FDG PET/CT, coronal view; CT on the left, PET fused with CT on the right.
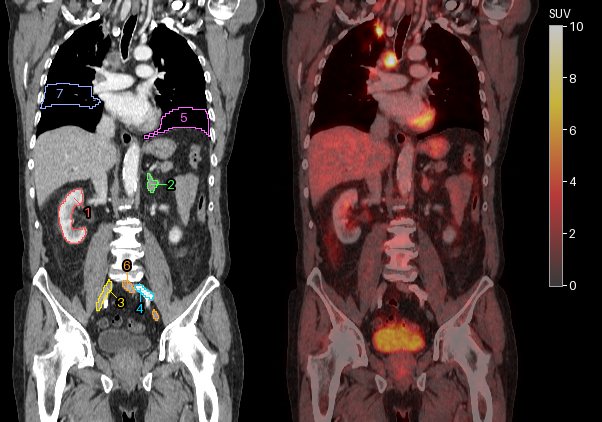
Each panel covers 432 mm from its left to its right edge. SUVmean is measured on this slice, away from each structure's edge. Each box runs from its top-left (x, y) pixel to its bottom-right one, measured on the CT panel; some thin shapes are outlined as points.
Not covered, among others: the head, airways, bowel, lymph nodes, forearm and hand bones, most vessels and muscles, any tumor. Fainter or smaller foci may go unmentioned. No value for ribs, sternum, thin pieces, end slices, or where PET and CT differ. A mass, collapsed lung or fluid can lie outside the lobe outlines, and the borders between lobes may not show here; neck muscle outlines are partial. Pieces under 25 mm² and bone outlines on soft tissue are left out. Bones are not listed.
The plane lies in the middle of the trunk.
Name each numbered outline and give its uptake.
1: right kidney, mean SUV 2.0
2: left adrenal
3: right iliac vein, mean SUV 1.3
4: left iliac artery, mean SUV 1.6
5: lower lobe of the left lung, mean SUV 0.3
6: left iliac vein
7: middle lobe of the right lung, mean SUV 0.5
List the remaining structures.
Bladder: (98, 328) to (150, 352); SUV up to 6.6 here
Left kidney: (169, 227) to (181, 241)
Liver: (34, 126) to (97, 205) and (103, 144) to (115, 170); mean SUV 2.6
Lower lobe of the right lung: (37, 103) to (102, 134); mean SUV 0.5
Upper lobe of the left lung: (150, 24) to (205, 112); mean SUV 0.5
Upper lobe of the right lung: (46, 19) to (109, 85); mean SUV 0.6
Pancreas: (157, 163) to (171, 172); mean SUV 1.5
Stomach with its contents: (143, 139) to (175, 158); mean SUV 3.1
Left lobe of the thyroid: (141, 0) to (145, 12) and (139, 15) to (142, 22)
Right lobe of the thyroid: (119, 0) to (129, 20); mean SUV 1.5
Heart muscle: (140, 109) to (159, 130); SUV up to 6.7 here
Left atrium: (106, 92) to (150, 125); mean SUV 1.9
Right atrium: (103, 114) to (112, 123)
Aorta: (123, 144) to (139, 196) and (133, 47) to (151, 59); mean SUV 1.7
IVC: (91, 116) to (114, 203); mean SUV 1.6
Portal or splenic vein: (149, 165) to (156, 172) and (74, 167) to (76, 170)
Pulmonary artery: (96, 73) to (133, 89) and (136, 66) to (151, 78); mean SUV 1.6
Left gluteus medius: (212, 291) to (227, 338); mean SUV 1.2
Right gluteus medius: (23, 289) to (41, 355); mean SUV 1.2
Left gluteus minimus: (199, 296) to (213, 340); mean SUV 1.0
Right gluteus minimus: (38, 296) to (55, 348); mean SUV 1.2
Left iliopsoas muscle: outline (147, 233) (156, 242) (166, 264) (168, 278) (170, 279) (171, 302) (193, 291) (204, 279) (201, 292) (182, 312) (167, 323) (163, 322) (147, 278) (145, 265); mean SUV 1.1
Right iliopsoas muscle: outline (102, 223) (109, 227) (109, 232) (111, 233) (109, 234) (105, 275) (97, 301) (93, 304) (83, 322) (79, 322) (54, 297) (51, 287) (52, 285) (56, 287) (68, 298) (76, 298) (83, 301) (84, 270) (87, 253) (94, 233); mean SUV 1.1
On PET there is increased uptake at (71, 203) to (74, 207), in or next to the right kidney (SUV up to 4.8 here).
There is a focus of increased uptake in the chest, right of the midline (peak above the display maximum of SUV 10), at (108, 51) to (123, 68). A focus of increased uptake lies in the chest, right of the midline, next to the upper lobe of the right lung, at (99, 21) to (109, 38); peak above the display maximum of SUV 10. A focus of increased uptake lies in the chest, right of the midline, next to the upper lobe of the right lung, at (96, 69) to (100, 74); SUV up to 4.1 here.